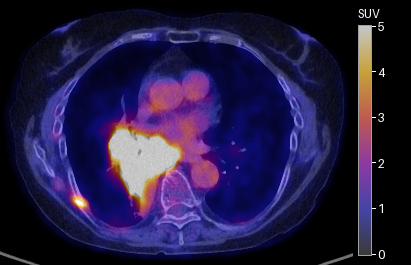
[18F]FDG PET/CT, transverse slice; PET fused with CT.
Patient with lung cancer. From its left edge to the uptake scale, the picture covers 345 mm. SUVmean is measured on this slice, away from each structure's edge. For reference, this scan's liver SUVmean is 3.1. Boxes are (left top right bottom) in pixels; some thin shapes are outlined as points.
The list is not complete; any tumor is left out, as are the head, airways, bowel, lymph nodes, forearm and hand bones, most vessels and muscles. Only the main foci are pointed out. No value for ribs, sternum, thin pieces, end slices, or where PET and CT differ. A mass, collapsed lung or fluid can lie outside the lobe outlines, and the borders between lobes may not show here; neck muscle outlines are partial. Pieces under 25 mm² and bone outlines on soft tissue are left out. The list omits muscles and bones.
The slice passes through the chest.
Left lower lobe (203 116 293 221): SUVmean 0.8, well below the liver. The right lower lobe is at (68 141 140 226) and (133 200 138 210), SUVmean 0.7, well below the liver. Right middle lobe (63 65 144 146): SUVmean 0.7, well below the liver. The left upper lobe is at (182 44 290 137), SUVmean 0.6, well below the liver. Right upper lobe (96 42 170 70): SUVmean 0.4, well below the liver. Left atrium (161 116 202 146): SUVmean 2.4, below the liver. The right atrium is at (141 81 147 92). Aorta (150 78 181 109) and (191 159 218 187): SUVmean 2.4, below the liver. Main pulmonary artery, (182 71 207 99), SUVmean 2.4, below the liver.
An area of increased uptake lies in the chest, right of the midline, next to the right lower lobe and the right middle lobe, covering (109 128 179 201); peak above SUV 5, the top of the scale. Focal uptake at the edge of a right rib, at (74 199 84 204): peak above SUV 5, the top of the scale.